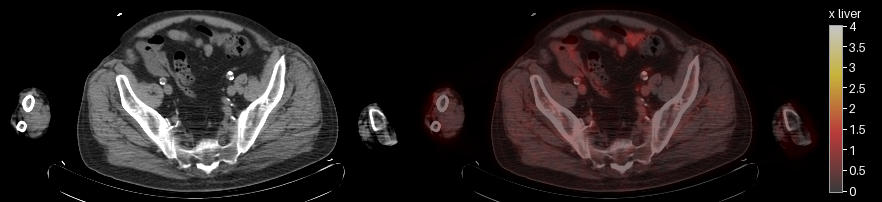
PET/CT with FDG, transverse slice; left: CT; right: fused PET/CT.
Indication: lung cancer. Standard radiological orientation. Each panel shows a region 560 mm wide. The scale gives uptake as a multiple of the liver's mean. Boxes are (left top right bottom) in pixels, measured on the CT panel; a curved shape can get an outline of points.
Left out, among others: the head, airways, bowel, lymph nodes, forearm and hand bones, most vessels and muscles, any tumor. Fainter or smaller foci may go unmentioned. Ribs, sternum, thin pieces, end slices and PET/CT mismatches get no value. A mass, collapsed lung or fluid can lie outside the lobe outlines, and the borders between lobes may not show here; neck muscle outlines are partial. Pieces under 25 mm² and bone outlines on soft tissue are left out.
Pelvic level.
Outlined structures:
- Left iliac artery: (227 72 233 79)
- Right iliac artery: (160 78 165 84)
- Left iliac vein: (227 85 235 95)
- Right iliac vein: (164 85 171 94)
- Left deep back muscles: (220 165 229 171)
- Right deep back muscles: (185 167 202 176)
- Left gluteus maximus: (245 131 314 166); mean uptake 0.2 times the liver's
- Right gluteus maximus: (99 137 177 176); mean uptake 0.3 times the liver's
- Left gluteus medius: (264 67 318 138); mean uptake 0.3 times the liver's
- Right gluteus medius: (90 81 144 143); mean uptake 0.4 times the liver's
- Left gluteus minimus: outline 291,61 297,62 301,67 293,92 287,103 271,116 271,110 284,91 286,69; mean uptake 0.3 times the liver's
- Right gluteus minimus: outline 108,75 113,80 121,104 137,123 137,128 125,120 111,104 105,83; mean uptake 0.4 times the liver's
- Left iliopsoas: outline 274,51 279,58 265,89 257,98 248,99 234,87 234,80 241,74 257,78 266,60; mean uptake 0.3 times the liver's
- Right iliopsoas: outline 117,65 125,67 140,82 157,85 161,90 159,102 155,106 144,103 135,94 127,78 117,70; mean uptake 0.3 times the liver's
- Left ilium: outline 283,56 284,76 281,96 266,116 251,145 243,152 239,144 242,114 266,91 275,67; mean uptake 0.3 times the liver's
- Right ilium: outline 118,75 123,75 135,96 164,120 169,129 171,142 168,154 163,152 123,107 116,81; mean uptake 0.4 times the liver's
- Sacrum: outline 240,116 238,144 241,151 233,163 224,161 223,156 219,155 215,158 218,161 217,165 207,172 197,166 199,160 192,155 188,158 189,165 186,167 181,166 173,156 173,140 181,149 187,151 192,150 202,141 208,140 216,141 221,147 226,146 232,141 233,130; mean uptake 0.3 times the liver's